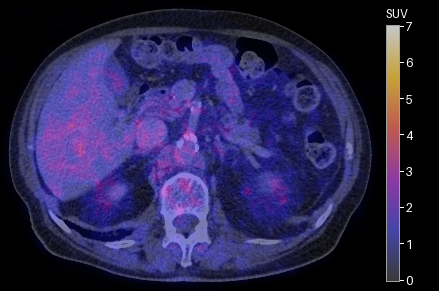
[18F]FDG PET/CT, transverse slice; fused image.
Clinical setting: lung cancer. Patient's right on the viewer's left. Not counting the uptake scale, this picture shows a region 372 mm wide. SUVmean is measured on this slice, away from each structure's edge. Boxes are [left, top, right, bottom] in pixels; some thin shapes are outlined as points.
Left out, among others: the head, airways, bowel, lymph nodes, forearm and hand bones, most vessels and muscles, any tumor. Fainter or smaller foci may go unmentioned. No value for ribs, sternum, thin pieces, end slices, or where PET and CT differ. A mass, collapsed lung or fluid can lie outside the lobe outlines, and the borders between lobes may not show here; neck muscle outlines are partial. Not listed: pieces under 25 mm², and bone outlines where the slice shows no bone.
Abdomen.
[{"structure": "left adrenal", "location": "[214, 135, 236, 159]"}, {"structure": "right adrenal", "location": "[131, 149, 148, 156]"}, {"structure": "gallbladder", "location": "[103, 56, 130, 100]", "uptake": "mean SUV 1.8, similar to the liver"}, {"structure": "right kidney", "location": "[106, 183, 127, 200]"}, {"structure": "liver", "location": "[36, 38, 136, 200]", "uptake": "mean SUV 1.9"}, {"structure": "lower lobe of the right lung", "location": "[76, 227, 87, 234]"}, {"structure": "pancreas", "location": "[222, 112, 259, 142] and [168, 80, 192, 108]", "uptake": "mean SUV 1.5, below the liver"}, {"structure": "spleen", "location": "[260, 173, 278, 189]"}, {"structure": "aorta", "location": "[174, 137, 198, 163]", "uptake": "mean SUV 2.0, similar to the liver"}, {"structure": "IVC", "location": "[136, 118, 167, 148]", "uptake": "mean SUV 2.1, similar to the liver"}, {"structure": "portal or splenic vein", "location": "outline 225,133 261,146 270,152 270,156 259,156 245,146 229,140 and [117, 112, 127, 122] and [183, 89, 193, 97]"}, {"structure": "left paraspinal muscles", "location": "[196, 235, 268, 266]", "uptake": "mean SUV 1.1"}, {"structure": "right paraspinal muscles", "location": "[105, 240, 179, 268]", "uptake": "mean SUV 1.0"}, {"structure": "right psoas muscle", "location": "[149, 204, 156, 217]"}, {"structure": "vertebrae (parts of two levels)", "location": "[162, 172, 210, 246] and [173, 232, 202, 265]", "uptake": "mean SUV 1.9"}, {"structure": "right ribs", "location": "[48, 210, 68, 231] and [105, 241, 133, 246]"}, {"structure": "left ribs", "location": "[316, 204, 332, 226] and [249, 238, 279, 243]"}]